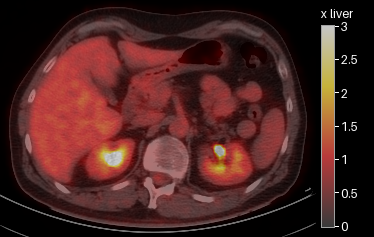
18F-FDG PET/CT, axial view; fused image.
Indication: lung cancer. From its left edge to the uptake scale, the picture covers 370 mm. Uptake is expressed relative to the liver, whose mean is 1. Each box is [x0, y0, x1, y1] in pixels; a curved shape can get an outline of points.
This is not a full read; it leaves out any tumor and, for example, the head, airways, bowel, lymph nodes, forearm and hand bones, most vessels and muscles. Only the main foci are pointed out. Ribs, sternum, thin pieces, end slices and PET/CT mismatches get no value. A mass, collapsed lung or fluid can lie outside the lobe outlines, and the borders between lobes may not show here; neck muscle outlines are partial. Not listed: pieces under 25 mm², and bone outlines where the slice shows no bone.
The slice passes through the abdomen.
| Structure | Location | Uptake |
|---|---|---|
| gallbladder | [93, 77, 114, 100] | - |
| left kidney | [197, 142, 251, 185] | about 1.2 x liver |
| right kidney | [86, 138, 133, 180] | about 1.6 x liver |
| liver | [29, 36, 122, 181] and [118, 41, 181, 67] | here 1.0 times the whole liver's mean |
| pancreas | [147, 81, 171, 107] and [205, 108, 227, 130] | about 0.7 x liver |
| spleen | [252, 108, 283, 168] | about 0.6 x liver |
| stomach with its contents | [132, 40, 227, 88] | about 0.4 x liver |
| aorta | [169, 118, 188, 136] | about 0.7 x liver |
| IVC | [132, 112, 159, 126] | about 0.7 x liver |
| left paraspinal muscles | [159, 195, 226, 216] | about 0.3 x liver |
| right paraspinal muscles | [83, 186, 147, 208] | about 0.3 x liver |
| vertebrae (parts of two levels) | [172, 138, 187, 177] and outline 155,140 157,140 157,144 154,149 154,162 158,167 174,170 173,175 158,170 148,170 144,167 146,149 and outline 147,181 149,181 155,189 165,188 168,192 167,194 162,193 156,197 154,207 149,206 150,193 144,185 and [166, 182, 174, 193] | - |
| right ribs | [44, 57, 54, 72] and [28, 90, 34, 102] and [26, 135, 30, 152] and [112, 182, 127, 189] and [55, 183, 69, 193] | - |
| left ribs | [279, 68, 287, 77] and [287, 99, 292, 111] and [281, 137, 287, 152] and [245, 179, 260, 192] and [193, 195, 212, 201] | - |
On PET there is increased uptake at [214, 145, 224, 157] and [216, 165, 224, 169], in or next to the left kidney (brightest of these: peak above the display maximum of 3 x liver). Increased uptake in or close to the right kidney lies at [101, 149, 123, 166]; peak above the display maximum of 3 x liver.